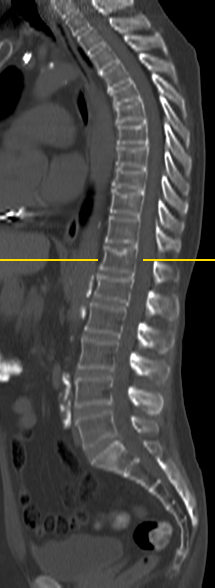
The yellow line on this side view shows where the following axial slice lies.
The slice is at T12.
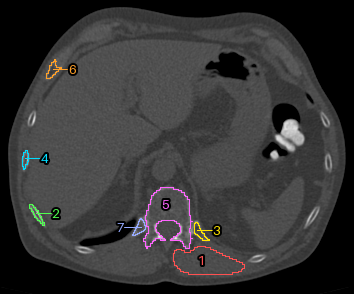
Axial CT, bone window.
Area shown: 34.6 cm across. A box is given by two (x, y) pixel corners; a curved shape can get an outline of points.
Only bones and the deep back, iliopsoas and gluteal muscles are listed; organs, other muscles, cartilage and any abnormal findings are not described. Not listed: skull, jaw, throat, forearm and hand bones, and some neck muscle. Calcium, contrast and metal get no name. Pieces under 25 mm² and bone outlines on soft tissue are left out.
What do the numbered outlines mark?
1: left paraspinal muscles
2: right rib 10
3: left rib 12
4: right rib 9
5: T12
6: right rib 7
7: right rib 12
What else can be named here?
Left rib 8: (320, 112)-(329, 126)
Left rib 9: (325, 153)-(332, 171)
Left rib 10: (305, 205)-(319, 226)
Left rib 11: (250, 255)-(266, 261)
Right rib 8: (28, 110)-(35, 124)
Right rib 11: (74, 246)-(93, 252)
Right paraspinal muscles: (96, 241)-(161, 271)